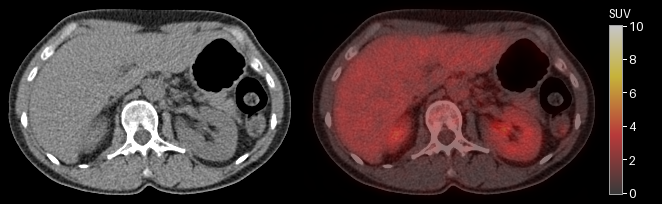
18F-FDG PET/CT, axial slice; CT on the left, PET fused with CT on the right.
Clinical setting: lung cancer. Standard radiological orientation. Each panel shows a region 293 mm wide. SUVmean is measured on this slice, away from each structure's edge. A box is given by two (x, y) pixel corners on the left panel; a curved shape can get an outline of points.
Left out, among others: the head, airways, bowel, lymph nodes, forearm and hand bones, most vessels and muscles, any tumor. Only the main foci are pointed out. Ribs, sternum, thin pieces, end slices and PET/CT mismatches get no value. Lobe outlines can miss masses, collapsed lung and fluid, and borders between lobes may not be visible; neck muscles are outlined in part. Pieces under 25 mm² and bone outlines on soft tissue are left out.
Abdomen.
[{"structure": "right adrenal", "location": "(107, 97)-(118, 105)"}, {"structure": "left kidney", "location": "(177, 109)-(236, 159)", "uptake": "mean SUV 2.7"}, {"structure": "right kidney", "location": "(87, 121)-(106, 145)", "uptake": "mean SUV 3.4"}, {"structure": "liver", "location": "(30, 29)-(213, 162)", "uptake": "mean SUV 2.4"}, {"structure": "stomach with its contents", "location": "(190, 37)-(246, 100)", "uptake": "mean SUV 0.4"}, {"structure": "aorta", "location": "(142, 78)-(164, 99)", "uptake": "mean SUV 1.7"}, {"structure": "IVC", "location": "(111, 78)-(133, 96)", "uptake": "mean SUV 1.7"}, {"structure": "left paraspinal muscles", "location": "(153, 152)-(215, 185)", "uptake": "mean SUV 0.6"}, {"structure": "right paraspinal muscles", "location": "(77, 157)-(141, 187)", "uptake": "mean SUV 0.6"}, {"structure": "left psoas muscle", "location": "(162, 112)-(172, 136)"}, {"structure": "right psoas muscle", "location": "(114, 121)-(122, 142)"}, {"structure": "vertebra", "location": "outline (137, 100) (147, 101) (155, 109) (156, 134) (162, 141) (180, 147) (181, 151) (148, 147) (144, 154) (141, 150) (134, 150) (108, 157) (127, 142) (122, 111) (128, 103)", "uptake": "mean SUV 2.0"}, {"structure": "right ribs", "location": "(42, 49)-(49, 57) and (28, 68)-(36, 79) and (22, 112)-(25, 125) and (46, 154)-(58, 164)"}, {"structure": "left ribs", "location": "(255, 63)-(261, 70) and (267, 74)-(273, 85) and (271, 114)-(275, 127) and (237, 154)-(247, 162)"}]